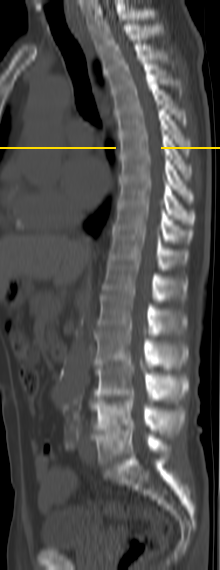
Sagittal CT along the spine; the yellow line, broken over the vertebra, marks the level of the next picture.
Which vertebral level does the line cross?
Level: T7.
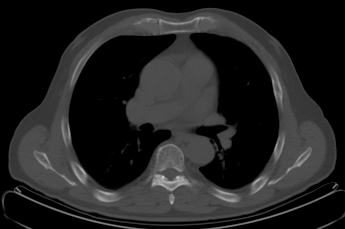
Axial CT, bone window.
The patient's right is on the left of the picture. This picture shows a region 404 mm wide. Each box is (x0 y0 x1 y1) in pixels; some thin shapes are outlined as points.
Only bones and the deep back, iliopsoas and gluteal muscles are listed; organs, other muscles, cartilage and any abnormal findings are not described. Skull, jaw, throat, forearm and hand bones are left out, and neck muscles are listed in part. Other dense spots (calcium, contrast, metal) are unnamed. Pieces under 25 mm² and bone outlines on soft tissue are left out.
Part of T6: (169 194 173 203). T7 vertebra: (155 144 183 171) and (151 176 197 191). Left 4th rib at (271 71 282 106). Left 5th rib at (273 135 284 161). The left 6th rib is at (250 176 266 194). Left 7th rib at (212 188 236 202). Right 4th rib at outline 93,46 95,46 95,48 83,64 71,87 70,82 79,61. The right 5th rib is at (61 119 70 146). Right 6th rib at (72 163 87 184). The right 7th rib is at (96 191 119 201). Right 8th rib: (144 169 154 182). Sternum at (159 18 198 33). Left scapula at outline 308,148 310,148 311,151 300,165 290,169 274,183 267,184 269,181 282,176. The right scapula is at outline 35,151 44,153 51,166 76,185 69,183 55,171 43,166 34,155. Left deep back muscles: (176 189 207 208). The right deep back muscles are at (134 188 167 208).